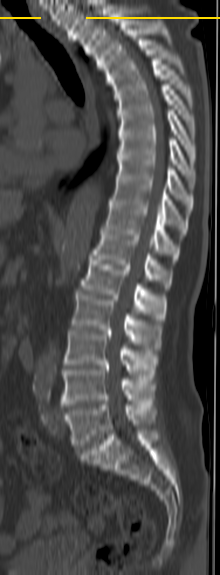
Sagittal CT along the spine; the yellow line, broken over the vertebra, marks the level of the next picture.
The line runs through the body of T1.
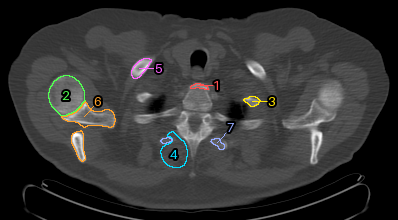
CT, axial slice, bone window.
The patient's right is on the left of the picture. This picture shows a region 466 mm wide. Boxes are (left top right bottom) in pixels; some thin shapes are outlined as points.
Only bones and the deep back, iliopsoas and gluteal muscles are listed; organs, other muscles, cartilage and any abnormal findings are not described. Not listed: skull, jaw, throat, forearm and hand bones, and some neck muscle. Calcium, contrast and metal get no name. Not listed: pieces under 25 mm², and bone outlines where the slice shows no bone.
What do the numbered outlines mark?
1: C7 vertebra
2: right humerus
3: left 1st rib
4: right deep back muscles
5: right clavicle
6: right scapula
7: T3 vertebra
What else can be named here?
T1 vertebra: (182 90 211 110)
Part of T2: (173 111 217 156)
Left 2nd rib: (241 120 262 129) and (213 112 225 119)
Right 1st rib: (135 91 151 102)
Right 2nd rib: outline 179,105 180,107 175,114 164,115 149,122 141,123 132,118 133,115 164,113
Left clavicle: (248 61 265 80)
Left humerus: (314 80 344 112)
Left scapula: outline 313,100 323,109 336,113 331,120 318,126 323,141 315,163 310,161 311,143 308,132 284,124 284,120 291,115 306,112
Left deep back muscles: (199 141 226 169)